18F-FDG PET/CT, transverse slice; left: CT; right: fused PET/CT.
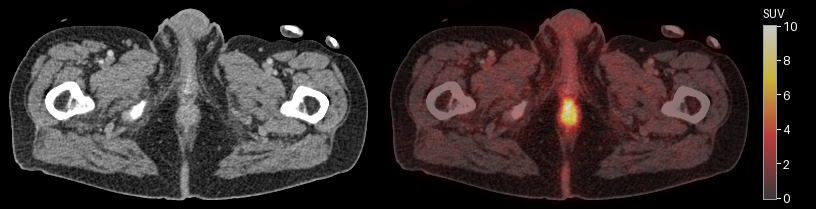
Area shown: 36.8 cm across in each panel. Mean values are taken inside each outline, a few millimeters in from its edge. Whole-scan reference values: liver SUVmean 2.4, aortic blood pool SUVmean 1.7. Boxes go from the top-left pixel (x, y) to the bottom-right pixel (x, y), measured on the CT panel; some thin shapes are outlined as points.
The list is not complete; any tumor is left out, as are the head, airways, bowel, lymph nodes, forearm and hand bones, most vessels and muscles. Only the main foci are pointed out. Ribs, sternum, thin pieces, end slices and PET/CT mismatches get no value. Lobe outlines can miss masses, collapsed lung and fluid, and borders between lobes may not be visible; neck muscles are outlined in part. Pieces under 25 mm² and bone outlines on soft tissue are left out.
The slice passes through the pelvis.
| Structure | Location | Uptake |
|---|---|---|
| left gluteus maximus | (219, 136) to (328, 178) | SUVmean 0.7 |
| right gluteus maximus | (38, 131) to (154, 175) | SUVmean 0.7 |
| right ischium | (130, 102) to (145, 118) | - |
| left femur | (280, 86) to (328, 123) | SUVmean 0.8 |
| right femur | (45, 81) to (93, 119) | SUVmean 0.9 |
A focus of increased uptake lies in the region below the hip bones, near the midline, at (179, 97) to (196, 126); peak SUV 9.5 in this picture.